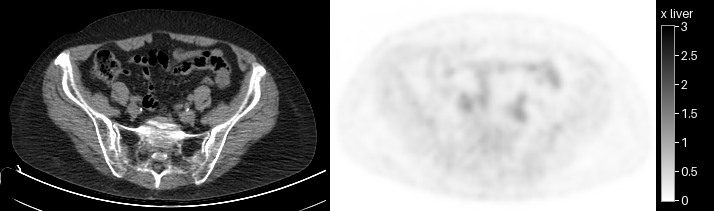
18F-FDG PET/CT, axial slice; CT on the left, PET in inverted gray scale on the right.
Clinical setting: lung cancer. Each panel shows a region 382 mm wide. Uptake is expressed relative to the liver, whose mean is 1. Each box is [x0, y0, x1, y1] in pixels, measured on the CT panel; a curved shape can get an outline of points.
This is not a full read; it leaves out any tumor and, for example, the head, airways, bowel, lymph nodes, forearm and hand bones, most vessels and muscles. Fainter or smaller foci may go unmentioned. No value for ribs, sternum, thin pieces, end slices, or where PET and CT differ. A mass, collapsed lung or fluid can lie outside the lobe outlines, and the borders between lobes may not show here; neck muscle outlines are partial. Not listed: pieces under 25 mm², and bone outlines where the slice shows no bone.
Pelvis.
Anatomy and uptake:
- Left iliac artery: [187, 95, 192, 100]
- Right iliac artery: [131, 96, 139, 102]
- Left iliac vein: [179, 110, 194, 122]
- Right iliac vein: [127, 103, 138, 115]
- Left paraspinal muscles: [162, 176, 187, 187]
- Right paraspinal muscles: [127, 170, 153, 186]; about 0.3 x liver
- Left gluteus maximus: [213, 153, 242, 176]
- Right gluteus maximus: outline 73,139 98,157 104,163 106,172 98,170 84,158 73,145
- Left gluteus medius: outline 269,87 276,95 276,113 270,128 248,142 236,154 221,158 234,128 262,108; about 0.3 x liver
- Right gluteus medius: outline 46,85 52,87 59,98 75,109 90,125 99,145 97,152 52,120 43,96; about 0.3 x liver
- Left gluteus minimus: [246, 103, 260, 116]
- Right gluteus minimus: outline 56,70 59,72 61,86 72,103 62,99 57,91 54,79 54,72
- Left iliacus muscle: outline 247,76 249,89 238,110 222,122 210,124 206,119 209,114 220,104 227,103 236,96; about 0.2 x liver
- Left psoas muscle: [191, 87, 211, 110]; about 0.3 x liver
- Right iliacus muscle: outline 75,76 78,76 90,93 108,100 114,113 108,116 92,108 76,88; about 0.3 x liver
- Right psoas muscle: [111, 83, 129, 104]; about 0.4 x liver
- Left iliac bone: outline 256,64 264,69 259,81 257,102 230,128 210,172 202,182 196,183 193,174 205,159 205,145 212,130 234,116 247,101; about 0.4 x liver
- Right iliac bone: outline 64,52 68,54 75,90 113,126 122,168 120,177 113,173 106,162 92,119 63,89 63,72 55,60; about 0.4 x liver
- Sacrum: [114, 121, 207, 186]; about 0.5 x liver